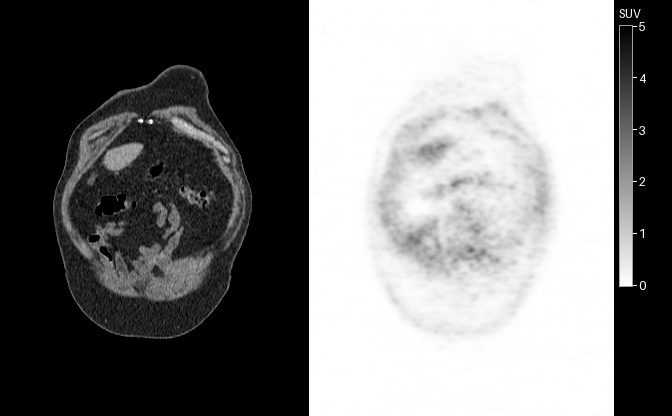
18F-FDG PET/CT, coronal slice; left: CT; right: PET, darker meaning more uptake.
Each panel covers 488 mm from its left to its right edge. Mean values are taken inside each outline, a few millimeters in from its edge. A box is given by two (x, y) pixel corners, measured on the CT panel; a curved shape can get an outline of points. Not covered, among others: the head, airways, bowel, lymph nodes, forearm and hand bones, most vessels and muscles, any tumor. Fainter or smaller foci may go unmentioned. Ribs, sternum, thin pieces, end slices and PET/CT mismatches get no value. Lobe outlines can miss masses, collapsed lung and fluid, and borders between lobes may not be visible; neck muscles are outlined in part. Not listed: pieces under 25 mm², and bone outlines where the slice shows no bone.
The plane lies in the front part of the trunk.
| Structure | Location |
|---|---|
| liver | (104, 142)-(142, 170) and (88, 176)-(94, 183) |
| stomach | (146, 161)-(164, 179) |